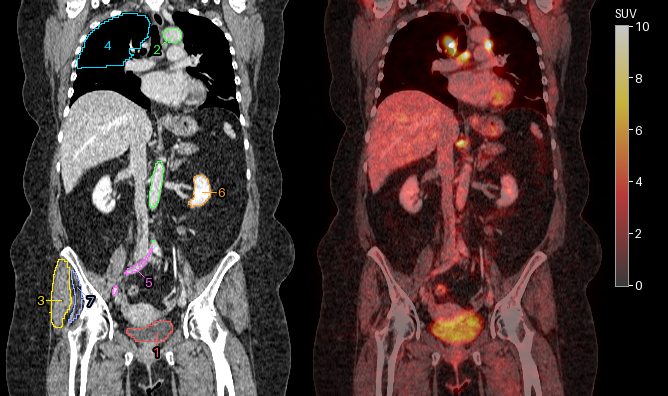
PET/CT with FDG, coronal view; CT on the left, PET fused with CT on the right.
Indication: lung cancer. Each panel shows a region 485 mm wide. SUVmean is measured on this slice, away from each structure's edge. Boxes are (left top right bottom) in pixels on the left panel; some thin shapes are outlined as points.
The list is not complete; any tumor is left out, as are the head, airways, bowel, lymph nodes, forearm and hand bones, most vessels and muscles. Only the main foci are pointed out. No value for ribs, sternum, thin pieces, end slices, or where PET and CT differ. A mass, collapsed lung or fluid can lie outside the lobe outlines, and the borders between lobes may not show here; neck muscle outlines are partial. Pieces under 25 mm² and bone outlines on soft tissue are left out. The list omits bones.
The plane lies in the middle of the trunk.
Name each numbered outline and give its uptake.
1: bladder, SUV up to 7.2 here
2: aorta, mean SUV 2.5
3: right gluteus medius, mean SUV 1.3
4: upper lobe of the right lung, mean SUV 0.6
5: right iliac artery
6: left kidney, mean SUV 2.7
7: right gluteus minimus, mean SUV 0.8
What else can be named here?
Left adrenal: (171 148 184 170)
Right kidney: (92 175 114 213); mean SUV 2.9
Liver: (60 90 140 192) and (144 120 151 140); mean SUV 3.2
Lower lobe of the left lung: outline 205,101 206,103 211,103 212,105 215,105 217,103 218,105 231,105 232,107 237,107 238,115 228,108 223,108 222,106 204,106 203,108 199,108 204,104
Lower lobe of the right lung: (70 75 149 110); mean SUV 0.7
Middle lobe of the right lung: (77 66 128 78)
Upper lobe of the left lung: (173 13 236 106); mean SUV 0.7
Pancreas: (177 143 198 155); mean SUV 2.1
Spleen: (223 122 234 138)
Stomach with its contents: (164 116 197 136); mean SUV 2.8
Heart muscle: (185 83 203 104); mean SUV 4.3
Left atrium: (143 71 186 102); mean SUV 2.4
Left iliac artery: (178 274 186 296)
Left common iliac artery: (153 246 161 256)
Left external iliac vein: (177 295 184 307)
Left common iliac vein: (149 257 156 262)
Right common iliac vein: (132 250 144 260)
Right iliac vein: (115 291 121 303)
IVC: (129 111 148 249); mean SUV 2.4
Portal or splenic vein: (173 145 179 147)
Pulmonary artery: (168 47 183 61) and (127 60 152 70); mean SUV 1.8
Left gluteus medius: (228 263 246 316); mean SUV 1.4
Left gluteus minimus: (216 274 229 318); mean SUV 1.1
Left iliopsoas muscle: outline 219,259 222,260 215,275 198,296 190,299 182,275 184,263 189,265 197,280 209,272; mean SUV 1.1
Right iliopsoas muscle: (82 248 125 297); mean SUV 1.1
Increased uptake in or close to the bladder lies at (125 312 173 341); SUV up to 7.2 here.
Focal uptake in the chest, left of the midline, next to the upper lobe of the left lung and the pulmonary artery, at (177 39 186 52): peak above the display maximum of SUV 10. A focus of increased uptake lies in the chest, near the midline, next to the upper lobe of the right lung, at (135 36 162 63); peak above the display maximum of SUV 10.
There is also increased uptake at (149 139 159 147) (SUV up to 9.6 here), outside the named organs.